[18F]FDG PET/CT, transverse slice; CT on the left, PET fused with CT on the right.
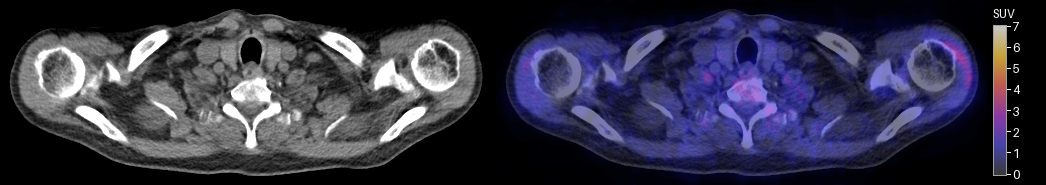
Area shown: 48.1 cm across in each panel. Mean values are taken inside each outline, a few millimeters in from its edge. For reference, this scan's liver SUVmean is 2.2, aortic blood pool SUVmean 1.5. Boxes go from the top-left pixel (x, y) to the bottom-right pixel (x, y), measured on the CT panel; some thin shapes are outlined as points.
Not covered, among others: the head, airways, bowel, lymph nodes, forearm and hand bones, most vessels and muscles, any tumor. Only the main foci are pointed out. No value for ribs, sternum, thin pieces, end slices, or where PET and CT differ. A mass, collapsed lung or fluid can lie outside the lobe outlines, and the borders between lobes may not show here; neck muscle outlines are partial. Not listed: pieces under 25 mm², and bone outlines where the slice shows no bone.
Level of the thoracic inlet.
Left thyroid lobe: (266, 46) to (279, 69). The right thyroid lobe is at (221, 44) to (236, 68), SUVmean 1.4, below the liver. Left deep back muscles, (258, 120) to (289, 147), SUVmean 1.2. Right deep back muscles (208, 120) to (241, 145): SUVmean 0.9. The left clavicle is at (320, 32) to (363, 65), SUVmean 0.3. Right clavicle outline (162, 30) (167, 31) (168, 38) (125, 77) (123, 71) (132, 51) (147, 37): SUVmean 0.7. The left humerus is at (411, 39) to (460, 92), SUVmean 0.5. Right humerus (35, 45) to (86, 102): SUVmean 0.6. Left scapula (373, 58) to (416, 93) and outline (415, 107) (426, 109) (393, 138) (380, 141) (404, 113): SUVmean 1.0. The right scapula is at (81, 61) to (124, 93) and outline (82, 105) (103, 115) (127, 141) (107, 135) (95, 123) (78, 113) (75, 108), SUVmean 0.8. Vertebrae (parts of two levels) (231, 79) to (270, 101) and outline (273, 103) (280, 103) (280, 110) (265, 116) (255, 125) (255, 144) (248, 147) (245, 144) (247, 126) (235, 116) (225, 113) (224, 106) (237, 109) (247, 120) (247, 124) (252, 126) (255, 117) and (208, 112) to (220, 121) and (278, 114) to (289, 122): SUVmean 2.0.